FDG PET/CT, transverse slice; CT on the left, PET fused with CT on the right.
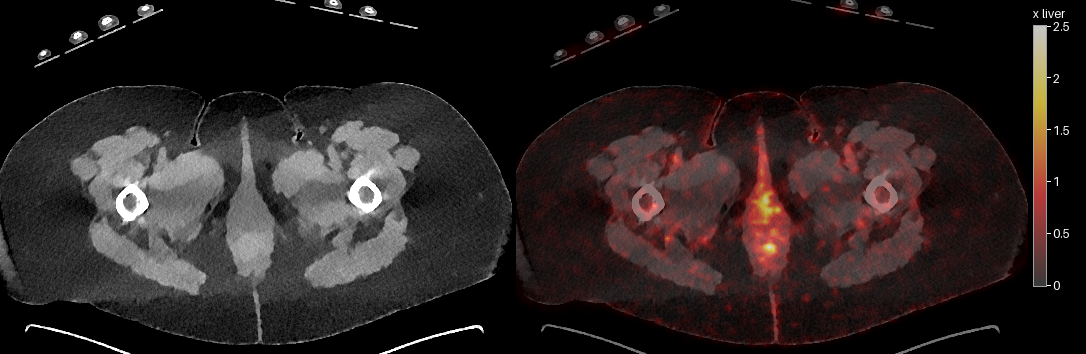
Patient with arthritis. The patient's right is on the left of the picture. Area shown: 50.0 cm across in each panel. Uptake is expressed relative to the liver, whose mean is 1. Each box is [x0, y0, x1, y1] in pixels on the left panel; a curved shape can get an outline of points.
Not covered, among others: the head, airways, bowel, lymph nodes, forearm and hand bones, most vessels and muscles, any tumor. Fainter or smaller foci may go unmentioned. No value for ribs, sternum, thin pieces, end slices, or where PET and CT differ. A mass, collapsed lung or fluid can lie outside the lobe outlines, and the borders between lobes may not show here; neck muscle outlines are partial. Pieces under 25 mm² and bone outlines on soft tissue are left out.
Upper thighs.
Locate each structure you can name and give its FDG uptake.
Left gluteus maximus [311, 216, 404, 285]: mean uptake 0.2 times the liver's. Right gluteus maximus [94, 226, 199, 288]: mean uptake 0.2 times the liver's. The left femur is at [350, 174, 381, 213], mean uptake 0.4 times the liver's. Right femur [115, 183, 148, 220]: mean uptake 0.4 times the liver's.